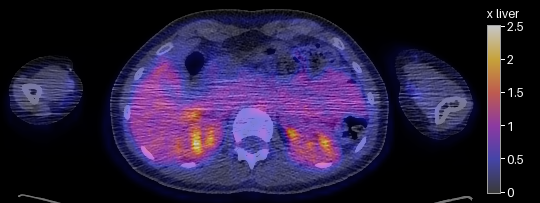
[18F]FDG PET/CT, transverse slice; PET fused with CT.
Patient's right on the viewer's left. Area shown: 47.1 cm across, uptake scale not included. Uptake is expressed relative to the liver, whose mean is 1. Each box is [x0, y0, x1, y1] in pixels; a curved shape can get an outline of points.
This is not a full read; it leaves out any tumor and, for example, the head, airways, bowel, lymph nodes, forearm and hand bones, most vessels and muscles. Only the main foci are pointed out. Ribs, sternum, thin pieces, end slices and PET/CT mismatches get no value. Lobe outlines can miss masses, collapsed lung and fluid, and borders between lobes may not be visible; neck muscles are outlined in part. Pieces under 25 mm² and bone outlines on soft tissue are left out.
Abdomen.
| Structure | Location | Uptake |
|---|---|---|
| gallbladder | [169, 64, 188, 85] | mean uptake 0.7 times the liver's |
| left kidney | [294, 123, 340, 160] | mean uptake 1.2 times the liver's |
| right kidney | [182, 118, 224, 152] | mean uptake 1.5 times the liver's |
| liver | [131, 38, 205, 163] | mean uptake on this slice 1.0 times the whole liver's mean |
| pancreas | [217, 71, 258, 93] | mean uptake 0.7 times the liver's |
| stomach | [209, 41, 293, 76] | mean uptake 0.3 times the liver's |
| aorta | [259, 97, 270, 106] | - |
| left deep back muscles | [256, 158, 313, 184] | mean uptake 0.3 times the liver's |
| right deep back muscles | [190, 159, 247, 181] | mean uptake 0.2 times the liver's |
| right psoas | [225, 132, 230, 141] | - |
| left humerus | [435, 96, 466, 124] | mean uptake 0.2 times the liver's |
| right humerus | [22, 83, 42, 103] | mean uptake 0.2 times the liver's |
| vertebra | [233, 108, 272, 140] and [238, 148, 267, 168] | mean uptake 0.6 times the liver's |
| right ribs | [157, 44, 172, 54] and [134, 68, 143, 78] and [124, 105, 129, 118] and [141, 147, 153, 158] and [182, 162, 193, 166] | - |
| left ribs | [335, 38, 343, 47] and [353, 62, 360, 72] and [368, 93, 374, 103] and [356, 138, 364, 151] and [316, 164, 330, 166] | - |
Increased uptake in or close to the right kidney lies at [193, 137, 199, 149]; peak uptake 2.4 times the liver's mean.